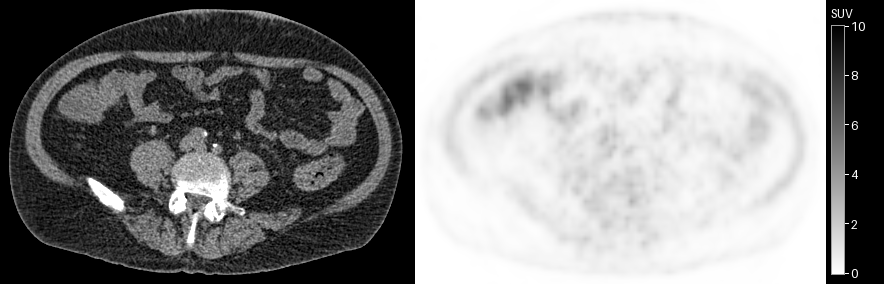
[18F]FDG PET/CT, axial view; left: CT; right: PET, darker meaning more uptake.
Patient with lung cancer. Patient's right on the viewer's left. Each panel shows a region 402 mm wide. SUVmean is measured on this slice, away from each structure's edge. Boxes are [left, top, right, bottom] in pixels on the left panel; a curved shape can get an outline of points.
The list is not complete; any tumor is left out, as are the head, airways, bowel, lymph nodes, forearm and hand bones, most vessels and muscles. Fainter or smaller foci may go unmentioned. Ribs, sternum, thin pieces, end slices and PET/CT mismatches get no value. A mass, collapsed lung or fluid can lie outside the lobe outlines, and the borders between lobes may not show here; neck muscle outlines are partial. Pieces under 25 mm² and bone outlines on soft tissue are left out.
Level of the iliac crests.
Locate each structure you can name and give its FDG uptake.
Left common iliac artery: [212, 144, 222, 154]. The right common iliac artery is at [189, 127, 206, 140]. The left common iliac vein is at [195, 142, 206, 150]. Right common iliac vein: [180, 135, 195, 150]. Left deep back muscles, [198, 218, 262, 257], SUVmean 0.9. The right deep back muscles are at [127, 212, 185, 252], SUVmean 0.9. Left psoas [232, 151, 266, 197]: SUVmean 1.0. The right psoas is at [133, 141, 171, 186], SUVmean 1.1. Right ilium [86, 176, 123, 211]: SUVmean 1.1. The vertebrae (parts of two levels) are at [169, 175, 243, 220] and [175, 204, 185, 212] and [206, 208, 212, 220] and [187, 213, 197, 243], SUVmean 1.7.
There is increased uptake outside the named organs at [88, 80, 116, 110] (peak SUV 5.4 in this picture).